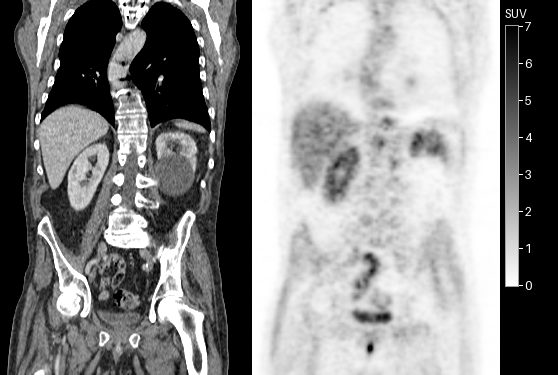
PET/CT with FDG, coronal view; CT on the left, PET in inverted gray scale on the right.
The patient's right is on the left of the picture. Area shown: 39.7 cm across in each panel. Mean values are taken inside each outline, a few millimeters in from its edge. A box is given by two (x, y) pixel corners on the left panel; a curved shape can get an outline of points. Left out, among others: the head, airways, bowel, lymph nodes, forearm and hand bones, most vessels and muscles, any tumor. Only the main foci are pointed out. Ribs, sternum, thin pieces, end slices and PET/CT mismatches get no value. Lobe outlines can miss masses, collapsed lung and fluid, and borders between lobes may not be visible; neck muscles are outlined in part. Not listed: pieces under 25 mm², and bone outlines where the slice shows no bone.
The plane lies in the back part of the trunk.
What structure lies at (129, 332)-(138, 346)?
Left inferior pubic (ischiopubic) ramus, SUVmean 1.1.
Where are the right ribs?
At (64, 9)-(72, 20) and (57, 34)-(62, 46) and (54, 60)-(58, 70) and (47, 77)-(53, 87) and (42, 94)-(46, 102) and (35, 114)-(39, 123) and (34, 141)-(37, 149) and (37, 167)-(41, 173).
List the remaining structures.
Right ilium and acetabulum: outline (43, 217) (48, 219) (56, 245) (63, 258) (72, 266) (75, 272) (86, 279) (89, 291) (89, 308) (85, 316) (80, 314) (83, 302) (77, 301) (74, 295) (63, 293) (59, 288) (59, 276) (55, 267) (53, 251) (45, 238) (38, 233) (38, 225); SUVmean 1.3
Left lower lobe: (130, 32)-(210, 130); SUVmean 0.6
Right gluteus minimus: (42, 242)-(53, 284); SUVmean 1.5
Left gluteus medius: (188, 227)-(209, 301); SUVmean 1.7
Left ribs: (167, 0)-(180, 5) and (191, 21)-(198, 31) and (197, 37)-(202, 46) and (199, 56)-(203, 66) and (200, 71)-(204, 80) and (202, 88)-(207, 98) and (209, 109)-(213, 119) and (210, 131)-(213, 141) and (209, 159)-(213, 168) and (202, 182)-(204, 186)
Left scapula: outline (191, 0) (209, 0) (207, 12) (210, 20) (216, 22) (220, 37) (218, 51) (202, 7) (195, 5) and (219, 58)-(220, 63); SUVmean 0.9
Left kidney: (155, 133)-(196, 168); SUVmean 3.7
Right lower lobe: (40, 37)-(114, 125); SUVmean 0.6
Right scapula: outline (50, 0) (56, 1) (52, 7) (37, 63) (38, 28) (42, 17) (45, 17) (49, 12); SUVmean 1.1
Urinary bladder: (97, 309)-(138, 325); peak SUV 6.6 in this picture
Right iliopsoas: outline (104, 186) (108, 187) (108, 194) (105, 201) (103, 226) (86, 257) (81, 273) (78, 273) (64, 258) (57, 245) (57, 240) (73, 253) (79, 250) (84, 241) (89, 217) (92, 215) (92, 210) and (49, 311)-(60, 327); SUVmean 1.2
Left iliacus: (169, 236)-(175, 243)
Left upper lobe: (142, 2)-(198, 55); SUVmean 0.5
Left ilium and acetabulum: outline (186, 212) (191, 212) (194, 220) (190, 227) (187, 243) (180, 253) (179, 278) (182, 295) (180, 299) (167, 299) (160, 305) (156, 305) (154, 307) (155, 318) (154, 321) (151, 321) (151, 300) (161, 275) (161, 255) (166, 247) (167, 249) (172, 249) (176, 245) (178, 241) (177, 229); SUVmean 1.2
Vertebrae (parts of 9 levels): (120, 6)-(145, 27) and (117, 90)-(128, 95) and (117, 94)-(144, 113) and (116, 114)-(147, 132) and (118, 135)-(146, 153) and (119, 156)-(125, 164) and (137, 156)-(144, 166) and (113, 174)-(122, 185) and (136, 174)-(152, 186) and (134, 193)-(157, 209) and (111, 195)-(121, 205) and (115, 206)-(126, 211) and (106, 214)-(146, 233); SUVmean 1.9 outside the focus
Right upper lobe: (59, 0)-(121, 50); SUVmean 0.4
Aorta: (108, 30)-(146, 89); SUVmean 1.9
Right iliac vein: (97, 242)-(105, 256) and (89, 268)-(95, 280); SUVmean 1.9
Left femur: (158, 296)-(206, 374); SUVmean 0.6
Left gluteus minimus: (180, 253)-(199, 305); SUVmean 1.9
Left iliac vein: (141, 249)-(152, 269)
Right iliac artery: (85, 259)-(97, 273)
Sacrum: (106, 232)-(147, 246); SUVmean 1.7
Liver: (38, 107)-(107, 188); SUVmean 2.9
Right gluteus medius: (35, 246)-(42, 276); SUVmean 1.8
Right inferior pubic (ischiopubic) ramus: (99, 330)-(108, 346); SUVmean 1.0
Right psoas: (108, 156)-(115, 175)
Right femur: (56, 292)-(79, 316) and (34, 369)-(44, 374); SUVmean 0.6
Spleen: (175, 122)-(203, 132)
Right kidney: (67, 142)-(108, 211); SUVmean 3.6
On PET there is increased uptake at (160, 133)-(170, 149) and (180, 144)-(186, 151), in or next to the left kidney (highest among them: peak SUV 5.9 in this picture). Increased uptake in or close to the right kidney lies at (78, 187)-(89, 194), (80, 156)-(95, 170) and (97, 148)-(103, 164); brightest of these: peak SUV 6.3 in this picture.
There is a focus of increased uptake in the spine (peak SUV 5.0 in this picture), at (128, 141)-(130, 145).
There is also increased uptake at (112, 253)-(124, 275) (peak SUV 6.3 in this picture), outside the named organs. Uptake is also increased at (115, 343)-(120, 351) (peak above SUV 7, the top of the scale).